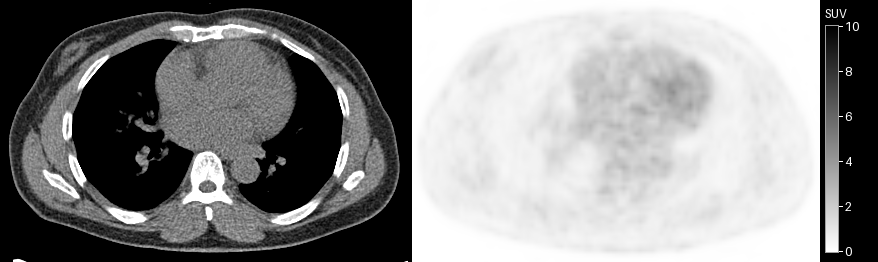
PET/CT with FDG, axial slice; CT on the left, PET in inverted gray scale on the right.
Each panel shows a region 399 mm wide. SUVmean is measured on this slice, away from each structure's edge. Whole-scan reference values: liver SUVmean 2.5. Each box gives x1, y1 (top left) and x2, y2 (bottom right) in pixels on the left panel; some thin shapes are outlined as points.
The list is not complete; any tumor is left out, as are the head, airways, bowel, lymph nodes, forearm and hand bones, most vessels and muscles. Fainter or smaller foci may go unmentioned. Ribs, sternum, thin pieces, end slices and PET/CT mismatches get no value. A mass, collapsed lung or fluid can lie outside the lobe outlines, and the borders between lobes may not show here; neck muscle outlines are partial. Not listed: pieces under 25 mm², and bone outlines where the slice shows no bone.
Chest.
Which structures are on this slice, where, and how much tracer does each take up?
Structures:
- Left lower lobe: x1=240 y1=142 x2=334 y2=212; SUVmean 0.7, well below the liver
- Right lower lobe: x1=78 y1=133 x2=191 y2=210; SUVmean 0.7, well below the liver
- Right middle lobe: x1=72 y1=41 x2=174 y2=157; SUVmean 0.7, well below the liver
- Left upper lobe: x1=271 y1=54 x2=342 y2=160; SUVmean 0.6, well below the liver
- Myocardium: x1=237 y1=67 x2=293 y2=126; SUVmean 3.1, above the liver
- Left atrium: x1=168 y1=107 x2=253 y2=147; SUVmean 2.2, similar to the liver
- Right atrium: x1=155 y1=53 x2=196 y2=109; SUVmean 2.1, below the liver
- Left ventricle: x1=235 y1=84 x2=242 y2=100
- Right ventricle: x1=197 y1=42 x2=271 y2=75; SUVmean 2.0, below the liver
- Aorta: x1=231 y1=156 x2=259 y2=183 and x1=198 y1=79 x2=227 y2=101; SUVmean 2.1, below the liver
- Left deep back muscles: x1=214 y1=204 x2=257 y2=235; SUVmean 0.8
- Right deep back muscles: x1=160 y1=204 x2=203 y2=234; SUVmean 0.9
- Left scapula: x1=343 y1=171 x2=364 y2=189
- Right scapula: outline 44,171 61,177 74,189 78,197 74,197 52,185 45,177
- Sternum: x1=190 y1=26 x2=221 y2=41
- Vertebrae (parts of two levels): x1=180 y1=151 x2=233 y2=206 and x1=206 y1=207 x2=211 y2=218; SUVmean 2.0
- Right ribs: x1=78 y1=58 x2=106 y2=89 and x1=63 y1=113 x2=71 y2=140 and x1=69 y1=156 x2=85 y2=186 and x1=109 y1=208 x2=147 y2=223
- Left ribs: x1=281 y1=39 x2=313 y2=60 and x1=338 y1=90 x2=348 y2=117 and x1=334 y1=144 x2=347 y2=177 and x1=271 y1=202 x2=316 y2=223